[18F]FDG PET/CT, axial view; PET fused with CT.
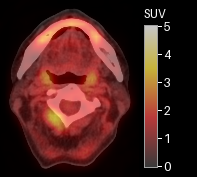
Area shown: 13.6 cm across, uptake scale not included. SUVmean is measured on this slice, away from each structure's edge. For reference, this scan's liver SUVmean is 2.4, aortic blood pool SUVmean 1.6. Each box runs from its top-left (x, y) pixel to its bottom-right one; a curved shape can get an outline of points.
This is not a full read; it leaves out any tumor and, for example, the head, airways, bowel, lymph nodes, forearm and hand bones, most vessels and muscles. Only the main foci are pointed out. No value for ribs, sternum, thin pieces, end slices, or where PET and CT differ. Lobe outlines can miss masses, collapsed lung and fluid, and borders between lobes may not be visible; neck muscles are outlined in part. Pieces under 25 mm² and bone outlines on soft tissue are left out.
Level of the upper cervical spine.
| Structure | Location | Uptake |
|---|---|---|
| cervical vertebra | outline (70, 83) (80, 89) (88, 103) (97, 99) (100, 105) (65, 125) (47, 102) (58, 94) (47, 95) (47, 91) (64, 88) | mean SUV 1.6 |
A focus of increased uptake lies at the level of the upper neck, right of the midline, next to the spine, at (50, 114) to (59, 121); SUV up to 3.6 here. Uptake next to a vertebra can come from degenerative change or muscle, though infection, inflammation or a tumor can look alike.